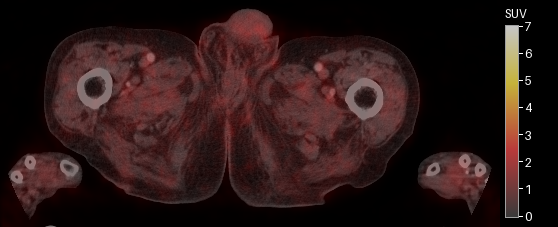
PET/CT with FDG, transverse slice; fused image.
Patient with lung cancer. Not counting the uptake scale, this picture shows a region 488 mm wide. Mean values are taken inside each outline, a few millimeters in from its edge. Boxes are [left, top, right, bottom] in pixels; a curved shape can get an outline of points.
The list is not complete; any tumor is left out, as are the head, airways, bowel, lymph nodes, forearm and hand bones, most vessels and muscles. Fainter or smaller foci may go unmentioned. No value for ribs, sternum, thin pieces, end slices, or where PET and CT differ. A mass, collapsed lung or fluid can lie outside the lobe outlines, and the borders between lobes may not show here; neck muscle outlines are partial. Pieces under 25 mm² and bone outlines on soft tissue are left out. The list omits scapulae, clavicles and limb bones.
Level of the upper thighs, below the pelvic bones.
[{"structure": "left gluteus maximus", "location": "[308, 144, 355, 177]", "uptake": "mean SUV 0.8"}, {"structure": "right gluteus maximus", "location": "[96, 128, 164, 177]", "uptake": "mean SUV 0.7"}]